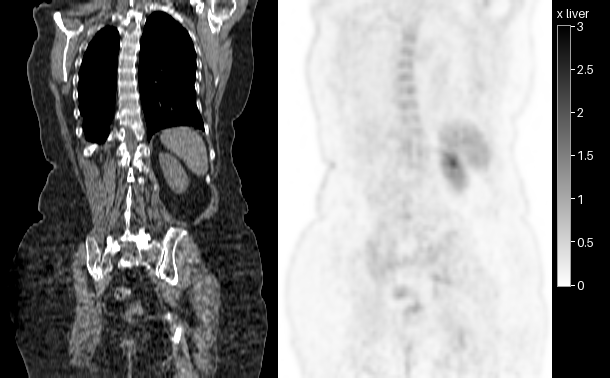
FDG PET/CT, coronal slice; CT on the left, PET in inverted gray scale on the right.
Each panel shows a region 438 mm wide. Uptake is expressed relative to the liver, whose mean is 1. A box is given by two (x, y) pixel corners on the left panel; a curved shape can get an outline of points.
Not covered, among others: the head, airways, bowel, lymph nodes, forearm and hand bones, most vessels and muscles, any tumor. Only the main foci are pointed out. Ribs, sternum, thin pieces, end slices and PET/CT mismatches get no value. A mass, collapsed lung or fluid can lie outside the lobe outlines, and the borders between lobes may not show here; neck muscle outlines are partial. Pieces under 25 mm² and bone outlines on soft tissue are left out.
The plane lies in the back part of the trunk.
Left kidney (159, 153)-(188, 193): mean uptake 1.2 times the liver's. Left lower lobe (139, 41)-(203, 140): mean uptake 0.3 times the liver's. Right lower lobe (78, 50)-(118, 140): mean uptake 0.3 times the liver's. Left upper lobe (141, 12)-(195, 93): mean uptake 0.2 times the liver's. The right upper lobe is at (86, 25)-(118, 52), mean uptake 0.3 times the liver's. Spleen, (160, 128)-(208, 174), mean uptake 0.8 times the liver's. Left deep back muscles (133, 184)-(159, 227) and (135, 0)-(151, 11): mean uptake 0.3 times the liver's. The right deep back muscles are at (84, 156)-(126, 243) and (113, 0)-(127, 18), mean uptake 0.4 times the liver's. Left gluteus maximus (193, 272)-(219, 377): mean uptake 0.3 times the liver's. The right gluteus maximus is at (70, 244)-(101, 365), mean uptake 0.3 times the liver's. The left gluteus medius is at (177, 237)-(200, 286), mean uptake 0.3 times the liver's. Left ilium, (159, 228)-(187, 283), mean uptake 0.5 times the liver's. The left ischium is at (171, 325)-(182, 343). Left hip bone at (166, 312)-(170, 321). The right ilium is at (86, 237)-(99, 277), mean uptake 0.6 times the liver's. Sacrum, (118, 241)-(163, 274) and (97, 244)-(118, 277), mean uptake 0.6 times the liver's. Left clavicle at (190, 0)-(201, 5). Left humerus, (211, 0)-(235, 21), mean uptake 0.1 times the liver's. Left scapula, (207, 9)-(222, 33) and (196, 3)-(203, 15), mean uptake 0.4 times the liver's. Right scapula at outline (55, 12) (59, 12) (63, 27) (67, 31) (78, 31) (79, 25) (83, 25) (83, 30) (80, 33) (70, 37) (65, 56) (66, 80) (64, 80) (63, 62) (67, 37) (54, 21). Vertebrae (parts of 17 levels) (130, 0)-(132, 5) and (145, 3)-(151, 11) and (127, 9)-(141, 18) and (113, 16)-(129, 24) and (134, 19)-(140, 33) and (122, 31)-(138, 49) and (120, 47)-(137, 58) and (119, 59)-(135, 71) and (118, 72)-(135, 83) and (118, 84)-(137, 96) and (119, 100)-(139, 111) and (119, 112)-(141, 127) and (133, 125)-(143, 140) and (119, 128)-(124, 140) and (116, 144)-(129, 165) and (135, 144)-(144, 158) and (138, 159)-(148, 171) and (133, 162)-(137, 165) and (127, 169)-(134, 180) and (140, 178)-(143, 183) and (127, 187)-(131, 199) and (125, 200)-(129, 215) and (125, 216)-(129, 227) and (139, 228)-(143, 233) and (121, 228)-(143, 243) and (111, 241)-(116, 246): mean uptake 0.8 times the liver's. The right ribs are at (88, 25)-(100, 36) and (117, 25)-(124, 33) and (79, 44)-(86, 52) and (75, 59)-(80, 68) and (73, 75)-(77, 83) and (73, 91)-(77, 99) and (74, 109)-(78, 118) and (116, 112)-(118, 118) and (76, 128)-(81, 136) and (109, 131)-(117, 140) and (84, 144)-(94, 155). The left ribs are at outline (155, 3) (159, 3) (160, 6) (168, 6) (168, 8) (172, 9) (173, 12) (177, 12) (177, 15) (179, 16) (181, 21) (178, 21) (178, 19) (174, 18) (173, 15) (169, 15) (168, 11) (163, 11) (162, 8) (155, 8) and (142, 16)-(145, 24) and (189, 31)-(195, 40) and (195, 44)-(200, 55) and (196, 59)-(200, 68) and (196, 72)-(200, 80) and (195, 84)-(198, 93) and (197, 100)-(201, 111) and (204, 125)-(208, 133) and (145, 147)-(148, 155) and (210, 150)-(214, 158) and (207, 175)-(209, 183).
On PET there is increased uptake at (175, 162)-(176, 165), in or next to the left kidney (peak uptake 2.0 times the liver's mean).